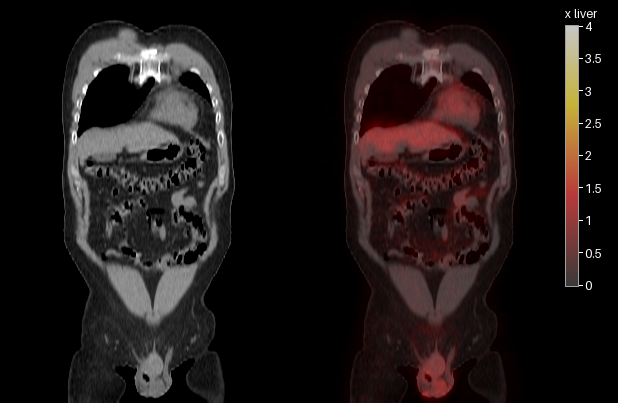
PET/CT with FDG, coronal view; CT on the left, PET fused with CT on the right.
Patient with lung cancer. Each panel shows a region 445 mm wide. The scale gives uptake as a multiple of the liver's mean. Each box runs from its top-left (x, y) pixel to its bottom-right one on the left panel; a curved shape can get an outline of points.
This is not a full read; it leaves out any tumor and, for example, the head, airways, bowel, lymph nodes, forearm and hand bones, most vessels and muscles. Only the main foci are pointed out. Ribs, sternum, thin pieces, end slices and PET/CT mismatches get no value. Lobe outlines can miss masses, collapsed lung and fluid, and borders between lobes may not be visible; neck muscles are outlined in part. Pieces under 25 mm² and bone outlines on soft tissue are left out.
The plane lies in the front part of the trunk.
Gallbladder (92, 153) to (115, 161): mean uptake 0.5 times the liver's. Liver (77, 125) to (177, 161): mean uptake on this slice 0.9 times the whole liver's mean. Right middle lobe, (78, 81) to (148, 133), mean uptake 0.2 times the liver's. Left upper lobe at (181, 75) to (208, 96). The right upper lobe is at (95, 69) to (126, 83). The stomach is at (140, 141) to (183, 161), mean uptake 0.3 times the liver's. The right ventricle is at (156, 91) to (195, 124), mean uptake 0.6 times the liver's. Sternum at (139, 50) to (160, 83). The right ribs are at (95, 69) to (98, 77) and (83, 87) to (86, 93) and (77, 100) to (81, 108) and (75, 116) to (78, 121) and (72, 131) to (76, 143). The left ribs are at (192, 69) to (199, 71) and (208, 84) to (210, 93) and (212, 100) to (216, 105) and (216, 112) to (220, 124) and (218, 131) to (223, 146).